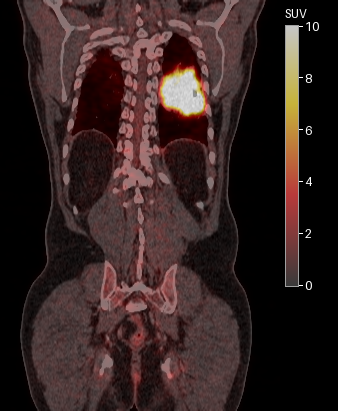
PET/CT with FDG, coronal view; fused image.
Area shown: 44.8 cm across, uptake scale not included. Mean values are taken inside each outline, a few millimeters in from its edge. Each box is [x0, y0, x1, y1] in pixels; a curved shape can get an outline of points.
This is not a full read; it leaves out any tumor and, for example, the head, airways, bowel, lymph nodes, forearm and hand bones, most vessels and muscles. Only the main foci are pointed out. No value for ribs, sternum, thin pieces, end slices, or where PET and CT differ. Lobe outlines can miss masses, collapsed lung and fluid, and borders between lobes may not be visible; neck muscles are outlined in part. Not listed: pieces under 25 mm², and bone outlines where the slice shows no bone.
The plane lies in the back part of the trunk.
[{"structure": "left lower lobe", "location": "[158, 105, 206, 145] and [163, 34, 190, 70] and [196, 68, 198, 72]", "uptake": "SUVmean about 0.8"}, {"structure": "right lower lobe", "location": "[72, 56, 123, 144]", "uptake": "SUVmean about 0.9"}, {"structure": "right upper lobe", "location": "[91, 49, 110, 61]"}, {"structure": "left deep back muscles", "location": "[144, 184, 184, 284] and [141, 0, 161, 33]", "uptake": "SUVmean about 0.8"}, {"structure": "right deep back muscles", "location": "[91, 193, 137, 282] and [117, 0, 135, 38]", "uptake": "SUVmean about 0.7"}, {"structure": "left gluteus maximus", "location": "[180, 300, 236, 410]", "uptake": "SUVmean about 0.5"}, {"structure": "right gluteus maximus", "location": "[35, 278, 88, 410]", "uptake": "SUVmean about 0.5"}, {"structure": "left gluteus medius", "location": "[176, 266, 204, 312]", "uptake": "SUVmean about 0.6"}, {"structure": "right gluteus medius", "location": "[83, 263, 102, 294]", "uptake": "SUVmean about 0.6"}, {"structure": "left ilium", "location": "[161, 263, 176, 312]", "uptake": "SUVmean about 1.5"}, {"structure": "left ischium", "location": "[161, 358, 170, 376]"}, {"structure": "right ilium", "location": "[100, 261, 115, 309]", "uptake": "SUVmean about 1.6"}, {"structure": "right ischium", "location": "[100, 355, 112, 374]"}, {"structure": "sacrum", "location": "outline 141,280 152,291 158,289 165,302 162,311 139,288 131,290 130,294 122,297 121,301 114,307 108,309 108,298 115,294 116,287 121,289 125,283 130,287 and [126, 297, 146, 311]", "uptake": "SUVmean about 1.4"}, {"structure": "left scapula", "location": "outline 224,0 237,1 236,3 232,4 223,22 220,24 217,30 217,37 220,39 223,47 223,61 222,76 218,84 217,93 214,95 212,90 219,82 221,76 222,51 216,38 214,28 211,25 205,25 204,27 203,25 197,25 196,23 197,21 202,21 203,23 204,21 206,23 207,21 209,21 210,23 215,21 220,16 224,8", "uptake": "SUVmean about 0.8"}, {"structure": "right scapula", "location": "outline 44,0 61,0 61,3 60,4 60,10 61,11 61,14 63,15 64,18 66,19 66,22 68,24 72,24 73,26 83,26 84,24 88,24 89,26 88,29 85,29 84,31 83,31 82,29 81,29 80,31 79,31 78,29 75,29 74,27 73,29 71,30 68,37 66,38 66,40 64,41 64,44 63,45 63,53 62,54 62,61 61,62 61,78 62,79 62,82 63,83 63,87 64,88 64,91 65,92 65,95 66,96 66,98 65,98 64,100 62,100 62,81 61,80 61,49 62,48 62,41 65,37 65,30 64,28 62,27 61,24 59,22 56,16 56,13 55,11 53,10 53,9 51,7 50,7 50,6 48,5 47,3 45,3", "uptake": "SUVmean about 0.6"}, {"structure": "vertebrae (parts of 17 levels)", "location": "[136, 4, 139, 12] and [136, 17, 142, 25] and [157, 21, 160, 25] and [136, 28, 147, 37] and [133, 34, 161, 50] and [120, 36, 129, 44] and [124, 49, 138, 61] and [146, 49, 154, 59] and [131, 60, 137, 72] and [147, 64, 151, 74] and [134, 81, 135, 91] and [146, 83, 151, 93] and [131, 98, 135, 106] and [145, 98, 149, 110] and [130, 113, 133, 121] and [144, 113, 148, 121] and [126, 126, 132, 136] and [142, 126, 148, 138] and [146, 141, 148, 144] and [124, 141, 130, 159] and [139, 141, 151, 164] and [120, 160, 145, 187] and [145, 163, 152, 172] and [147, 176, 151, 187] and [122, 178, 127, 190] and [113, 188, 118, 192] and [134, 188, 142, 202] and [123, 203, 126, 205] and [138, 208, 143, 222] and [139, 229, 143, 243] and [138, 246, 142, 262] and [136, 265, 140, 277]", "uptake": "SUVmean about 1.4"}, {"structure": "right ribs", "location": "[89, 28, 112, 38] and [105, 38, 119, 44] and [83, 43, 96, 52] and [113, 47, 122, 57] and [80, 54, 90, 63] and [122, 60, 129, 70] and [75, 66, 83, 74] and [125, 75, 131, 85] and [73, 79, 80, 89] and [124, 92, 130, 102] and [72, 99, 76, 110] and [122, 107, 127, 119] and [67, 120, 71, 130] and [119, 122, 125, 132] and [117, 141, 122, 151] and [63, 145, 67, 157] and [114, 169, 119, 177] and [63, 175, 67, 183] and [73, 206, 76, 213]"}, {"structure": "left ribs", "location": "[168, 21, 190, 31] and [161, 32, 170, 40] and [190, 38, 201, 46] and [155, 47, 162, 55] and [197, 51, 204, 61] and [153, 60, 159, 72] and [202, 66, 207, 76] and [152, 75, 157, 89] and [204, 83, 208, 95] and [151, 92, 156, 106] and [206, 105, 210, 115] and [149, 109, 154, 121] and [150, 126, 155, 134] and [208, 129, 212, 138] and [153, 145, 157, 153] and [210, 152, 214, 162] and [158, 173, 167, 181] and [208, 178, 212, 187] and [197, 203, 202, 209]"}]
Increased uptake in the chest, left of the midline, next to the left lower lobe covers [159, 66, 206, 117] (peak over SUV 10, where the scale ends).